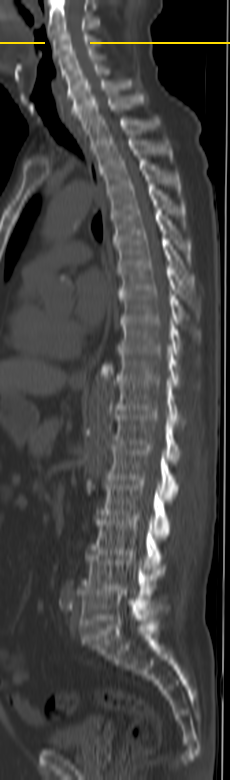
Sagittal CT along the spine; the yellow line, broken over the vertebra, marks the level of the next picture.
The slice is at C3.
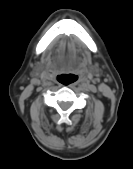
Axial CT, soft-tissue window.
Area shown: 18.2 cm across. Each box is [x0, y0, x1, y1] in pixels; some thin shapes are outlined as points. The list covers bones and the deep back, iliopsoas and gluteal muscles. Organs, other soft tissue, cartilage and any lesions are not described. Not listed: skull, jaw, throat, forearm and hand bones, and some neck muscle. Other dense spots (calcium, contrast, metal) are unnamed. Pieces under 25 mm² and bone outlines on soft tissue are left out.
C3 vertebra at [44, 88, 87, 123].